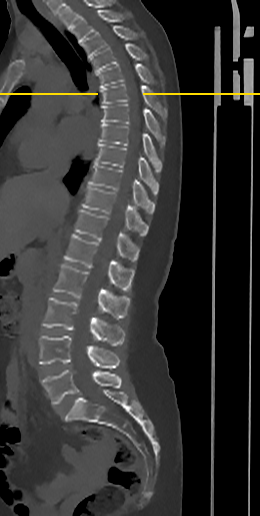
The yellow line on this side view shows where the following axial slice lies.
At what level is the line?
The line crosses the T6 vertebral body.
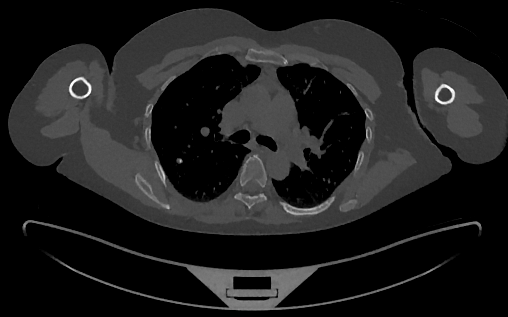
CT, axial slice, bone window.
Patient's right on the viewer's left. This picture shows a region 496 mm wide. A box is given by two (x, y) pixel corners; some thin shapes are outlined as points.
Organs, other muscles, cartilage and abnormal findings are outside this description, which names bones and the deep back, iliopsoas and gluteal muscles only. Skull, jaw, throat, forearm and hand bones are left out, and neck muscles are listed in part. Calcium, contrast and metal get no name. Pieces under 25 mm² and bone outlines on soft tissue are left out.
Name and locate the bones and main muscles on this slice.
Labeled structures:
- T6 vertebra: (238, 155)-(267, 187) and (235, 194)-(265, 208)
- Left 2nd rib: (311, 60)-(326, 68)
- Left 3rd rib: (347, 84)-(356, 97)
- Left 4th rib: (365, 109)-(372, 120)
- Left 5th rib: (365, 127)-(370, 142)
- Left 6th rib: (353, 152)-(363, 176)
- Left 7th rib: (277, 198)-(332, 214)
- Right 2nd rib: (208, 49)-(218, 54)
- Right 3rd rib: (160, 77)-(173, 89)
- Right 4th rib: (145, 104)-(152, 117)
- Right 5th rib: (145, 129)-(150, 148)
- Right 6th rib: (156, 163)-(167, 186)
- Sternum: (246, 47)-(285, 63)
- Left humerus: (435, 83)-(456, 104)
- Right humerus: (68, 76)-(91, 98)
- Left scapula: (341, 202)-(354, 210)
- Right scapula: (136, 174)-(168, 208)
- Left deep back muscles: (254, 203)-(281, 217)
- Right deep back muscles: (217, 201)-(244, 216)